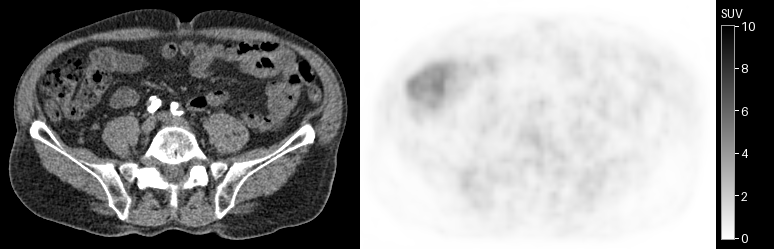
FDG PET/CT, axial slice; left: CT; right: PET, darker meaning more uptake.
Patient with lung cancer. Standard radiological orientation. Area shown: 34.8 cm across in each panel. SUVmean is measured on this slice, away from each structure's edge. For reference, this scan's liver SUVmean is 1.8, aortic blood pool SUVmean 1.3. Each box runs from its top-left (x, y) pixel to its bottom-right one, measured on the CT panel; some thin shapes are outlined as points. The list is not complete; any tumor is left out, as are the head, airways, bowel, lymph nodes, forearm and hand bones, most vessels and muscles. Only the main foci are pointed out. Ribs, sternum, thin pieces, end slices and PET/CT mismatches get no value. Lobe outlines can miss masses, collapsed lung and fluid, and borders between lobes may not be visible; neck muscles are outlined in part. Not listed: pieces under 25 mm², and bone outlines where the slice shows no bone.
Pelvic level.
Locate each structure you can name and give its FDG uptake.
Anatomy and uptake:
Left common iliac artery: (171, 102) to (184, 115)
Right common iliac artery: (147, 96) to (160, 112)
Left common iliac vein: (158, 112) to (189, 128)
Right common iliac vein: (141, 116) to (155, 134)
Left deep back muscles: (182, 190) to (212, 223); SUVmean about 0.9
Right deep back muscles: (131, 190) to (167, 223); SUVmean about 0.7
Right gluteus maximus: (88, 203) to (107, 214)
Left gluteus medius: (239, 149) to (306, 200); SUVmean about 0.6
Right gluteus medius: outline (36, 142) (41, 142) (96, 179) (104, 197) (77, 188) (50, 171) (34, 149); SUVmean about 0.6
Left psoas: (204, 113) to (246, 151); SUVmean about 1.2
Left iliacus: (236, 147) to (270, 160)
Right psoas: (104, 116) to (138, 152); SUVmean about 1.0
Right iliacus: (62, 144) to (106, 162)
Left ilium: outline (306, 124) (313, 128) (313, 142) (298, 146) (251, 174) (237, 190) (233, 206) (218, 219) (215, 214) (217, 187) (234, 163) (247, 163) (273, 154); SUVmean about 1.1
Right ilium: outline (36, 120) (44, 123) (58, 143) (79, 160) (100, 166) (112, 164) (130, 200) (124, 220) (109, 206) (105, 189) (95, 176) (31, 136) (31, 124); SUVmean about 1.3
Sacrum: (119, 163) to (151, 180) and (211, 163) to (227, 177); SUVmean about 1.3
Vertebra: (146, 128) to (204, 163) and (143, 174) to (165, 188) and (185, 174) to (204, 188) and (171, 186) to (176, 205); SUVmean about 1.6
There is also increased uptake at (71, 70) to (83, 93) and (51, 81) to (57, 88) (brightest of these: peak SUV 4.6 in this picture), outside the named organs.